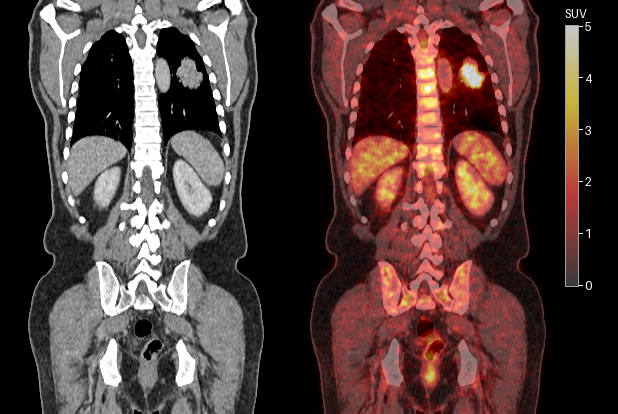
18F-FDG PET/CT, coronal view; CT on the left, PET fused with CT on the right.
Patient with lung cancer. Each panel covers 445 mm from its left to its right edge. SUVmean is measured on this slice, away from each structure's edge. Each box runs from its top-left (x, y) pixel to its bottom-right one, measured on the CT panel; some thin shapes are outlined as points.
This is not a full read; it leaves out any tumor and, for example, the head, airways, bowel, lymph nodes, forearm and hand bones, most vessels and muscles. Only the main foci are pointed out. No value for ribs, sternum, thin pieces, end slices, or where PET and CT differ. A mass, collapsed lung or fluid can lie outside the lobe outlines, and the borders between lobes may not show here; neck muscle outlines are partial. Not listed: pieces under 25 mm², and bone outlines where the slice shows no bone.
The plane lies in the back part of the trunk.
The left kidney is at (172, 159) to (211, 214), SUVmean about 2.8, above the liver. Right kidney, (93, 167) to (120, 207), SUVmean about 2.5, similar to the liver. Liver, (67, 137) to (125, 194), SUVmean about 2.4. Left lower lobe, (156, 41) to (220, 143), SUVmean about 0.8, well below the liver. Right lower lobe (71, 60) to (133, 149): SUVmean about 0.7, well below the liver. Left upper lobe, outline (164, 28) (175, 28) (180, 34) (190, 39) (202, 60) (202, 66) (206, 74) (202, 74) (198, 68) (197, 70) (194, 60) (188, 57) (185, 51) (158, 40) (160, 32), SUVmean about 0.7, well below the liver. Right upper lobe, (79, 30) to (129, 81), SUVmean about 0.7, well below the liver. Spleen, (170, 131) to (223, 184), SUVmean about 2.3, similar to the liver. The aorta is at (155, 58) to (169, 93), SUVmean about 1.5, below the liver. Left deep back muscles, (156, 230) to (183, 259) and (142, 0) to (158, 20), SUVmean about 1.0. Right deep back muscles (109, 229) to (136, 273) and (116, 0) to (134, 23): SUVmean about 1.1. Left gluteus maximus (199, 285) to (242, 413): SUVmean about 0.8. The right gluteus maximus is at (50, 285) to (88, 413), SUVmean about 0.9. Left gluteus medius (188, 266) to (206, 304): SUVmean about 0.9. Right gluteus medius, (86, 268) to (98, 306), SUVmean about 1.0. Left ilium (167, 260) to (188, 314): SUVmean about 2.1. Left hip bone, (175, 339) to (194, 385), SUVmean about 0.6. The right ilium is at (97, 262) to (118, 316), SUVmean about 2.1. The right hip bone is at (100, 339) to (120, 385), SUVmean about 0.5. Sacrum, (115, 274) to (171, 312), SUVmean about 2.2. Left clavicle, (198, 0) to (220, 10), SUVmean about 0.9. The right clavicle is at (57, 0) to (78, 10), SUVmean about 1.1. Left scapula, outline (225, 19) (227, 21) (223, 36) (223, 50) (229, 75) (228, 106) (225, 102) (227, 98) (227, 73) (221, 39) (208, 29) (208, 24) (218, 26) and (224, 0) to (240, 14), SUVmean about 0.8. Right scapula outline (48, 4) (53, 6) (55, 21) (63, 32) (70, 34) (75, 30) (79, 30) (77, 35) (65, 41) (61, 56) (60, 74) (64, 106) (62, 106) (60, 98) (59, 83) (60, 39) (49, 22) (42, 18) (40, 14) (43, 7): SUVmean about 0.8. Vertebrae (parts of 17 levels), (135, 6) to (141, 12) and (131, 15) to (145, 23) and (142, 19) to (159, 33) and (122, 24) to (136, 35) and (131, 34) to (152, 51) and (133, 54) to (152, 68) and (134, 67) to (153, 81) and (134, 82) to (155, 95) and (135, 97) to (157, 111) and (135, 112) to (158, 126) and (134, 127) to (160, 141) and (134, 144) to (160, 158) and (134, 161) to (160, 177) and (133, 182) to (138, 192) and (155, 182) to (159, 192) and outline (137, 197) (141, 200) (145, 210) (143, 222) (138, 228) (136, 226) (137, 217) (139, 216) (137, 208) (131, 209) (127, 207) (122, 209) (121, 207) (122, 202) (132, 204) and (148, 199) to (161, 229) and (130, 215) to (136, 226) and (154, 217) to (169, 228) and (119, 223) to (122, 229) and (135, 225) to (154, 250) and (130, 236) to (134, 244) and (155, 236) to (158, 248) and (137, 244) to (155, 263) and outline (142, 259) (146, 262) (150, 270) (157, 272) (157, 278) (154, 278) (151, 274) (147, 273) (143, 269) (139, 269) (135, 273) (135, 270), SUVmean about 2.6 outside the focus. Right ribs: (115, 26) to (121, 31) and (126, 37) to (130, 46) and (83, 43) to (89, 53) and (130, 51) to (132, 57) and (75, 66) to (79, 74) and (72, 82) to (77, 93) and (69, 97) to (75, 108) and (68, 112) to (74, 123) and (66, 127) to (71, 138) and (64, 148) to (68, 158) and (62, 172) to (66, 183) and (68, 197) to (73, 205) and (79, 217) to (84, 222). Left ribs: (159, 21) to (169, 27) and (189, 34) to (198, 44) and (151, 34) to (157, 44) and (152, 49) to (154, 53) and (203, 56) to (209, 66) and (209, 73) to (215, 81) and (213, 90) to (218, 98) and (216, 105) to (222, 115) and (219, 122) to (224, 132) and (224, 144) to (228, 154) and (225, 172) to (229, 183) and (219, 200) to (224, 209) and (208, 219) to (214, 226).
On PET there is increased uptake at (178, 172) to (182, 175) and (187, 185) to (192, 192), in or next to the left kidney (highest among them: peak SUV 4.4 in this picture).
A focus of increased uptake lies in the chest, left of the midline, next to the left lower lobe, at (180, 64) to (199, 87); peak over SUV 5, where the scale ends. There is a focus of increased uptake in the spine (peak over SUV 5, where the scale ends), at (142, 84) to (150, 91).